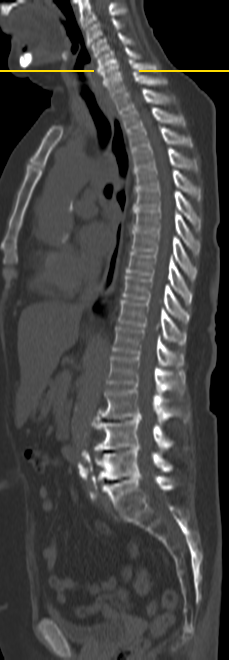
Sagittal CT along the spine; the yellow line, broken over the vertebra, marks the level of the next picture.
The line runs through the body of C6.
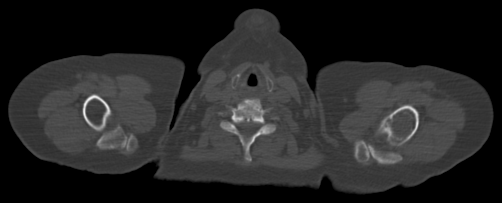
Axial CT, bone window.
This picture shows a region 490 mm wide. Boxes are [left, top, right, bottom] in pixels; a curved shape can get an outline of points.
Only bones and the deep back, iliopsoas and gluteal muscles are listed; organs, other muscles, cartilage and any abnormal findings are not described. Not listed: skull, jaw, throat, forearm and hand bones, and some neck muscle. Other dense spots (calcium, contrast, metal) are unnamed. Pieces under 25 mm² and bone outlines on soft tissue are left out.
[{"structure": "part of C5", "location": "[244, 100, 254, 102]"}, {"structure": "C6 vertebra", "location": "[232, 100, 269, 122] and outline 221,126 235,129 244,140 249,139 259,129 272,131 261,133 255,137 254,141 249,145 249,156 251,157 249,161 244,158 243,143 239,136 and [219, 112, 226, 115]"}, {"structure": "part of C7", "location": "[261, 123, 275, 130] and [221, 120, 235, 128]"}, {"structure": "left clavicle", "location": "[353, 141, 369, 161]"}, {"structure": "right clavicle", "location": "[125, 135, 136, 149]"}, {"structure": "left humerus", "location": "[377, 104, 418, 147]"}, {"structure": "right humerus", "location": "[82, 94, 111, 132]"}, {"structure": "left scapula", "location": "[369, 145, 400, 164]"}, {"structure": "right scapula", "location": "[97, 126, 126, 149]"}, {"structure": "left deep back muscles (part)", "location": "[253, 137, 278, 161]"}, {"structure": "right deep back muscles (part)", "location": "[212, 134, 237, 158]"}]